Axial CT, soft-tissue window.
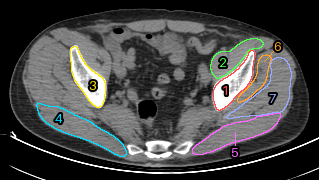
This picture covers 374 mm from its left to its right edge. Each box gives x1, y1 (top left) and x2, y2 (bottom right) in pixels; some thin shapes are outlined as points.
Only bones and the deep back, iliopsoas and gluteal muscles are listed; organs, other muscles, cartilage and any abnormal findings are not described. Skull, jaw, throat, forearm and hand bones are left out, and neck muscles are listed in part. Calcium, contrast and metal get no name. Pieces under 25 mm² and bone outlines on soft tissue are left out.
The slice passes through the pelvis.
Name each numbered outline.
1: left ilium
2: left iliopsoas
3: right ilium
4: right gluteus maximus
5: left gluteus maximus
6: left gluteus minimus
7: left gluteus medius
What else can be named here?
Sacrum: x1=128 y1=141 x2=191 y2=157
Right gluteus medius: x1=26 y1=50 x2=71 y2=105 and x1=78 y1=107 x2=87 y2=113
Right gluteus minimus: outline 56,46 64,51 69,75 84,100 68,91 57,78 52,61 52,50
Right iliopsoas: x1=63 y1=33 x2=110 y2=75